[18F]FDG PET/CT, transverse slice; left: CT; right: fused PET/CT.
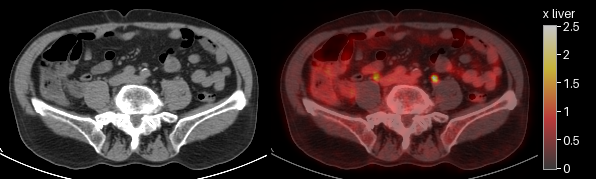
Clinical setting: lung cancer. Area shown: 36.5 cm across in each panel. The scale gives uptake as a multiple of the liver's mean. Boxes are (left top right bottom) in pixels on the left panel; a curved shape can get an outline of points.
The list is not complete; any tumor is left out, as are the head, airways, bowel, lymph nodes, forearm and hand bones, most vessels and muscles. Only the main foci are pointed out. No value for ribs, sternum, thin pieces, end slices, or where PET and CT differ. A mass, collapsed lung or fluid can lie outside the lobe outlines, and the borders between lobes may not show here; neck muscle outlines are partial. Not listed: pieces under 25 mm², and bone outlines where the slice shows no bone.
Lower abdomen, at the iliac crests.
Left common iliac artery at (140 69 150 77). Right common iliac artery at (123 66 134 75). Left common iliac vein: (124 75 145 83). The right common iliac vein is at (109 74 124 86). Left paraspinal muscles (141 134 171 159): about 0.3 x liver. Right paraspinal muscles (104 130 129 159): about 0.3 x liver. The left gluteus medius is at (188 111 235 141), about 0.2 x liver. Right gluteus medius, (42 117 84 141), about 0.3 x liver. The left psoas muscle is at (162 79 189 108), about 0.3 x liver. Left iliopsoas muscle: (191 105 209 112). The right psoas muscle is at (83 81 109 110), about 0.3 x liver. The left iliac bone is at outline 237,91 241,91 244,97 242,108 230,109 201,121 189,132 176,150 170,135 181,119 212,109 224,103, about 0.5 x liver. Right iliac bone outline 33,98 69,115 89,118 96,122 104,136 99,151 96,151 86,137 72,125 39,113 32,103: about 0.5 x liver. Sacrum at (95 112 129 125) and (147 113 176 126). Vertebra, (116 85 157 113) and outline 125,119 134,129 138,128 145,120 154,129 149,133 140,132 133,145 132,136 119,126, about 0.6 x liver.
There is increased uptake outside the named organs at (161 76 164 79) (peak above the display maximum of 2.5 x liver).